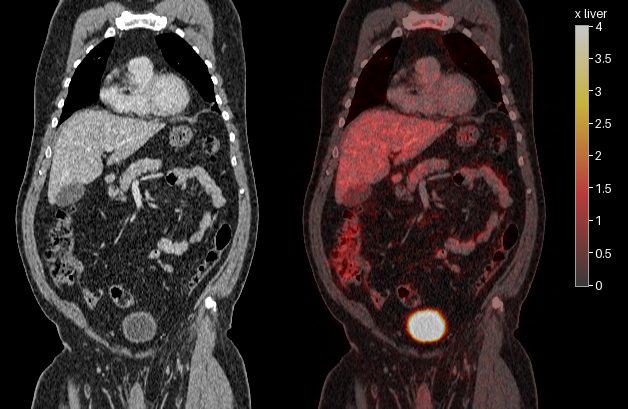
FDG PET/CT, coronal reformat; CT on the left, PET fused with CT on the right.
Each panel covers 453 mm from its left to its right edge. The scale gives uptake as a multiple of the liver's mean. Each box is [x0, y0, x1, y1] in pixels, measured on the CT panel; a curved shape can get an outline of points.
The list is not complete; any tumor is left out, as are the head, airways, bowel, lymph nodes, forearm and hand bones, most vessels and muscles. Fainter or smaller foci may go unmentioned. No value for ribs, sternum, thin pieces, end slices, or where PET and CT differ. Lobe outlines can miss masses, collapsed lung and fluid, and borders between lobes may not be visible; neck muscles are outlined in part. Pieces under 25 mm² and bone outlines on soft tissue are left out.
The plane lies in the middle of the trunk.
The urinary bladder is at [124, 315, 155, 340], peak above 4 times the liver's mean, the top of the scale. Gallbladder [56, 184, 84, 205]: mean uptake 0.7 times the liver's. Liver, [48, 111, 164, 203], mean uptake on this slice 1.1 times the whole liver's mean. Right middle lobe, [60, 73, 101, 123], mean uptake 0.2 times the liver's. Left upper lobe, outline 163,34 175,34 183,39 206,66 218,112 212,110 215,103 205,100 194,84 176,68 172,67 163,57 162,49 157,44 156,38, mean uptake 0.2 times the liver's. Right upper lobe [74, 38, 113, 76]: mean uptake 0.1 times the liver's. Pancreas, outline 143,158 161,159 161,164 159,168 141,172 132,179 126,190 122,191 125,197 124,200 120,200 118,194 111,196 109,188 119,188 121,174 131,163, mean uptake 0.7 times the liver's. Stomach, [168, 126, 192, 147], mean uptake 0.6 times the liver's. Myocardium [142, 73, 189, 117]: mean uptake 0.4 times the liver's. Right atrium [99, 75, 120, 112]: mean uptake 0.4 times the liver's. Left ventricle, [156, 79, 183, 110], mean uptake 0.5 times the liver's. Right ventricle, [119, 66, 152, 117], mean uptake 0.5 times the liver's. The portal and splenic vein is at [106, 146, 112, 151]. The pulmonary artery is at [128, 56, 150, 67], mean uptake 0.4 times the liver's. The left iliopsoas is at [194, 306, 200, 335]. The left ilium is at [206, 296, 214, 307]. Sternum: [123, 11, 156, 29]. The right ribs are at [104, 28, 109, 37] and [86, 45, 91, 53] and [74, 60, 79, 67] and [64, 79, 70, 85] and [57, 99, 63, 106] and [52, 118, 56, 127] and [45, 146, 50, 157]. Left ribs: [176, 30, 183, 37] and [193, 47, 197, 52] and [205, 60, 211, 67] and [210, 77, 216, 83] and [215, 96, 220, 104] and [222, 113, 228, 119] and [229, 131, 233, 140] and [231, 156, 235, 164].